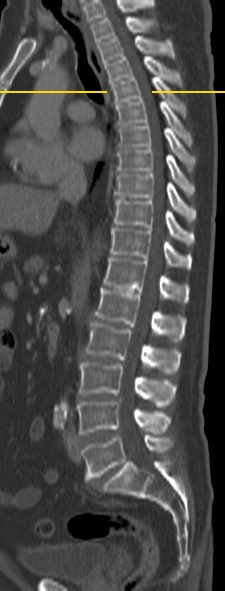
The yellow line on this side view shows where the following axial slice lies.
The line crosses the T5 vertebral body.
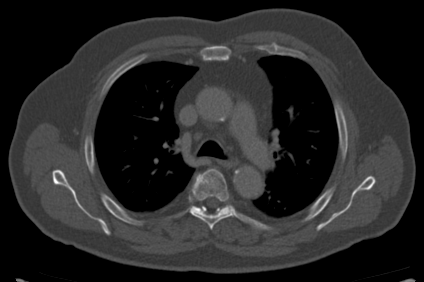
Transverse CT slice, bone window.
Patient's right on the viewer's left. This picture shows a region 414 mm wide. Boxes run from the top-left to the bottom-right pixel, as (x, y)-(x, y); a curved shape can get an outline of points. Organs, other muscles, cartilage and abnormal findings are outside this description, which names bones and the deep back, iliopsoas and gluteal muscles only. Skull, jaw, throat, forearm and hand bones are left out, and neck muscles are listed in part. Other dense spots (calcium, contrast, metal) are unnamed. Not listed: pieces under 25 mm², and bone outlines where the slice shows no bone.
| Structure | Location |
|---|---|
| T5 vertebra | (192, 169)-(228, 201) and outline (194, 206) (198, 210) (205, 210) (204, 214) (217, 214) (218, 211) (227, 208) (231, 211) (231, 215) (218, 219) (211, 229) (211, 226) (203, 219) (192, 215) (191, 208) |
| left 3rd rib | (271, 45)-(305, 59) |
| left 4th rib | (335, 103)-(347, 161) |
| left 5th rib | (301, 188)-(331, 221) |
| left 6th rib | (238, 214)-(266, 227) |
| right 3rd rib | outline (143, 54) (145, 56) (139, 62) (121, 73) (106, 89) (105, 93) (100, 96) (103, 86) (120, 66) |
| right 4th rib | (84, 136)-(93, 173) |
| right 5th rib | outline (101, 194) (113, 200) (131, 219) (139, 220) (142, 224) (132, 224) (115, 216) (107, 209) |
| sternum | (200, 46)-(231, 60) |
| left scapula | outline (368, 176) (374, 178) (373, 185) (367, 190) (358, 191) (347, 209) (321, 228) (316, 229) (348, 204) (355, 188) |
| right scapula | outline (57, 169) (61, 170) (65, 175) (67, 181) (74, 190) (79, 203) (92, 216) (100, 218) (105, 222) (109, 231) (108, 234) (98, 220) (89, 216) (79, 207) (72, 193) (65, 186) (54, 183) (52, 173) |
| left deep back muscles | (217, 220)-(256, 244) |
| right deep back muscles | (169, 219)-(207, 241) |